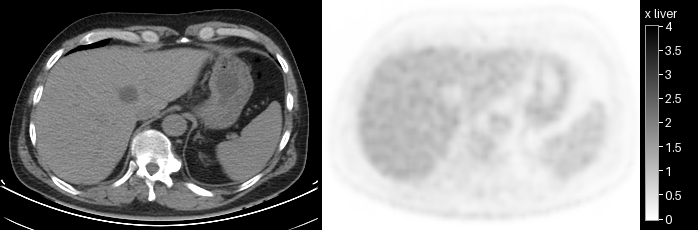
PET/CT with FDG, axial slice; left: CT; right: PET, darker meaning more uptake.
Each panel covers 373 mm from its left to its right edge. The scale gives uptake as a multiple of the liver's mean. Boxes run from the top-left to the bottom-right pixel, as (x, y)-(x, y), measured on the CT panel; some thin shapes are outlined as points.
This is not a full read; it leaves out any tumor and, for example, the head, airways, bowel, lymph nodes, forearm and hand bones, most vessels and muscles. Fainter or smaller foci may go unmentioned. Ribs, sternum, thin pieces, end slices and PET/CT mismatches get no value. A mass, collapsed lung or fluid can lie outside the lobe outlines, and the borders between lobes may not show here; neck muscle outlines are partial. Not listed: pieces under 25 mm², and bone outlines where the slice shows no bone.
The slice passes through the abdomen.
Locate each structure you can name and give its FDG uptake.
| Structure | Location | Uptake |
|---|---|---|
| left adrenal | (194, 131)-(202, 139) | - |
| liver | (37, 46)-(211, 183) | here 1.0 times the whole liver's mean |
| middle lobe of the right lung | (74, 39)-(109, 50) | - |
| spleen | (216, 101)-(282, 180) | about 0.7 x liver |
| stomach with its contents | (194, 53)-(253, 128) | about 0.7 x liver |
| aorta | (162, 115)-(185, 136) | about 0.8 x liver |
| IVC | (135, 106)-(157, 119) | about 0.7 x liver |
| left paraspinal muscles | (156, 185)-(205, 208) | about 0.3 x liver |
| right paraspinal muscles | (98, 181)-(147, 202) | about 0.3 x liver |
| vertebrae (parts of two levels) | (137, 131)-(173, 186) and (133, 138)-(137, 144) and (147, 182)-(154, 199) | about 0.8 x liver |
| right ribs | (82, 34)-(90, 43) and (47, 50)-(61, 68) and (34, 86)-(41, 103) and (30, 124)-(34, 144) and (113, 162)-(135, 186) and (51, 177)-(78, 194) | - |
| left ribs | (277, 55)-(288, 72) and (287, 93)-(292, 109) and (280, 132)-(289, 149) and (239, 175)-(261, 189) and (188, 185)-(211, 196) | - |